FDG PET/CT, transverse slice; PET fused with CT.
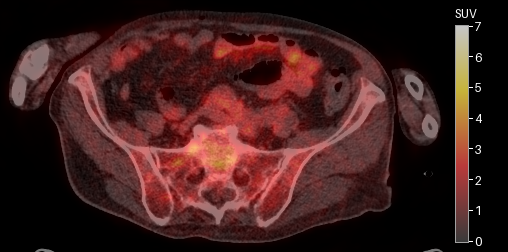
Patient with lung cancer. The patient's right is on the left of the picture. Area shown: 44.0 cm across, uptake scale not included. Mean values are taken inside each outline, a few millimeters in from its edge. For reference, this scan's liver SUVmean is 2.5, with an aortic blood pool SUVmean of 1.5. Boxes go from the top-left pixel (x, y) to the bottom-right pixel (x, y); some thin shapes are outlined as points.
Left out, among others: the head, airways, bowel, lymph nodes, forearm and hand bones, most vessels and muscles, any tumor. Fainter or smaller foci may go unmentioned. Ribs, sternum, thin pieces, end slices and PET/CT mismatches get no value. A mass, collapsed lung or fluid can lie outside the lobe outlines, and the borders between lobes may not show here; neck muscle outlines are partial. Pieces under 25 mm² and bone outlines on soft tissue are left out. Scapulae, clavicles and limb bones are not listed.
The slice passes through the pelvis.
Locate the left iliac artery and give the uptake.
At (226, 98) to (288, 126); SUVmean 1.8, below the liver.
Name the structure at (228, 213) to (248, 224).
Left deep back muscles.
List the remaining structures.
Right hip bone: outline (82, 67) (90, 73) (99, 109) (111, 129) (129, 144) (150, 148) (151, 160) (172, 199) (172, 212) (164, 224) (156, 223) (146, 211) (134, 162) (92, 120) (82, 93) (69, 81) (69, 76); SUVmean 1.6
Right gluteus maximus: (103, 178) to (141, 214); SUVmean 0.5
Left iliac vein: (206, 110) to (259, 137); SUVmean 2.3, similar to the liver
Left psoas: (273, 111) to (298, 135); SUVmean 1.4
Right iliac vein: (179, 115) to (196, 134) and (200, 108) to (207, 114)
Right gluteus minimus: (72, 93) to (84, 114)
Left iliacus: outline (348, 110) (349, 115) (344, 123) (330, 137) (304, 146) (291, 143) (294, 136) (302, 131) (333, 124); SUVmean 0.9
Right gluteus medius: outline (66, 105) (87, 119) (96, 134) (133, 167) (135, 186) (128, 186) (109, 174) (86, 154) (63, 114); SUVmean 0.8
Left hip bone: outline (368, 81) (382, 91) (384, 100) (374, 104) (352, 132) (308, 158) (281, 214) (267, 226) (260, 226) (254, 205) (279, 172) (286, 148) (310, 147) (330, 138) (350, 117) (362, 82); SUVmean 1.7
Sacrum: (151, 125) to (285, 223); SUVmean 2.5
Left gluteus maximus: (286, 178) to (350, 220); SUVmean 0.7
Right iliac artery: (205, 91) to (227, 109)
Left gluteus medius: outline (377, 111) (384, 116) (384, 138) (369, 163) (358, 169) (336, 170) (304, 186) (297, 186) (303, 170) (314, 159) (362, 130); SUVmean 0.8
Right deep back muscles: (177, 208) to (210, 224)
Right iliopsoas: (106, 111) to (164, 144); SUVmean 1.2